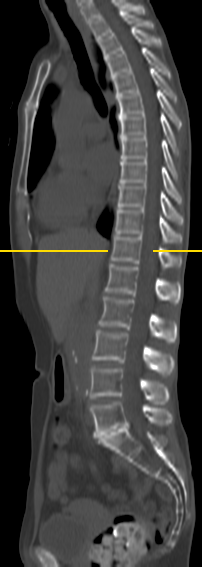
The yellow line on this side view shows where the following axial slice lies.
The line crosses the T12 vertebral body.
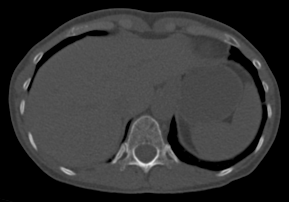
Transverse CT slice, bone window.
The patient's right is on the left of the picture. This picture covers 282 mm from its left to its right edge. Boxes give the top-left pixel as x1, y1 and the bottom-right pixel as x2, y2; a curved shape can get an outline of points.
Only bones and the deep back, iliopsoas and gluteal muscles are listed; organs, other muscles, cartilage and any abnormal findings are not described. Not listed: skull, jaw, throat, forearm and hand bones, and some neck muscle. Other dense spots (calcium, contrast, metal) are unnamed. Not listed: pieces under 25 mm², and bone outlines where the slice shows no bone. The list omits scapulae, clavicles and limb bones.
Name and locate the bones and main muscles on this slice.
T12 vertebra at x1=119 y1=116 x2=171 y2=171. The left 6th rib is at x1=225 y1=34 x2=237 y2=46. Left 7th rib at x1=252 y1=60 x2=259 y2=68. The left 8th rib is at x1=263 y1=81 x2=267 y2=91. The left 9th rib is at x1=268 y1=104 x2=271 y2=116. The left 10th rib is at x1=255 y1=135 x2=264 y2=151. Left 11th rib: x1=218 y1=168 x2=233 y2=176. Left 12th rib at x1=165 y1=145 x2=179 y2=162. Right 6th rib: x1=69 y1=27 x2=77 y2=34. Right 7th rib: x1=34 y1=52 x2=42 y2=62. The right 8th rib is at x1=23 y1=78 x2=30 y2=90. Right 9th rib: x1=20 y1=100 x2=23 y2=113. Right 10th rib: x1=28 y1=132 x2=36 y2=150. Right 11th rib at x1=60 y1=166 x2=74 y2=174. The right 12th rib is at x1=112 y1=145 x2=124 y2=162. Left deep back muscles at x1=151 y1=168 x2=207 y2=188. Right deep back muscles at x1=92 y1=168 x2=142 y2=187.